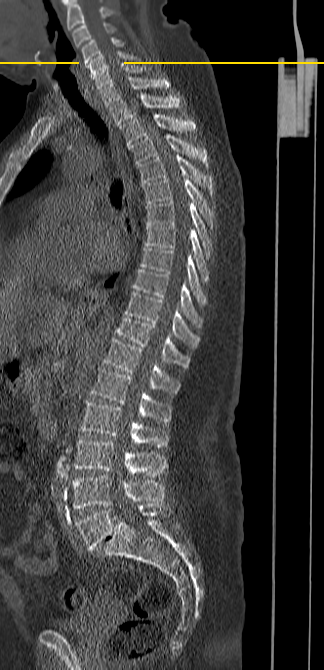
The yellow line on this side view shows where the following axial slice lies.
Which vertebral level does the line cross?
The line crosses the C5 vertebral body.
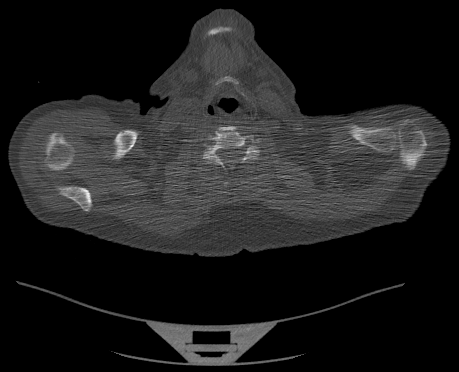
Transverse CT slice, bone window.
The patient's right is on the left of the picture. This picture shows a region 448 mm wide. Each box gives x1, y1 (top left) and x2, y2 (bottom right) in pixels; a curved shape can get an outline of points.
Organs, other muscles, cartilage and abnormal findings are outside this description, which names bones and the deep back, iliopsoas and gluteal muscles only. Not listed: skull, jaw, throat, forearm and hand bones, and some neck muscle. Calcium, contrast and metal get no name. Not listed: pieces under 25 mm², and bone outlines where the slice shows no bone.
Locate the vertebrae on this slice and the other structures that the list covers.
Anatomy:
- C5 vertebra: outline 233,131 258,141 246,138 242,145 217,148 214,153 221,162 205,161 202,157 207,148 205,145 216,144 209,138 215,138 221,132
- Part of C6: x1=245 y1=146 x2=258 y2=155
- Left clavicle: x1=345 y1=124 x2=397 y2=150
- Right clavicle: x1=109 y1=129 x2=137 y2=160
- Right humerus: x1=43 y1=132 x2=78 y2=175
- Left scapula: x1=398 y1=131 x2=426 y2=170
- Right scapula: x1=56 y1=176 x2=92 y2=210 and x1=91 y1=145 x2=113 y2=161
- Left deep back muscles (part): x1=243 y1=167 x2=271 y2=196
- Right deep back muscles (part): x1=198 y1=172 x2=220 y2=194